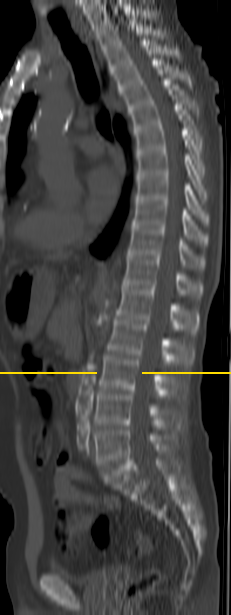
The yellow line on this side view shows where the following axial slice lies.
The line runs through the body of L3.
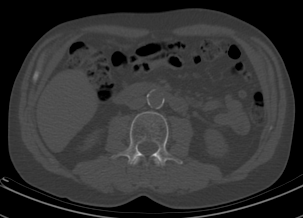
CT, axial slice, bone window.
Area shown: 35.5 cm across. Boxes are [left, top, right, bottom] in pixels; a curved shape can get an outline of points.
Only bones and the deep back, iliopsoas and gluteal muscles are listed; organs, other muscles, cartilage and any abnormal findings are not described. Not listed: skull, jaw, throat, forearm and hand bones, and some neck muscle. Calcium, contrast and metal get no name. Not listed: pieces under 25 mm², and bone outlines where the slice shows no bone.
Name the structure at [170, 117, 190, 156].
Left psoas.
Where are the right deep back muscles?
At [84, 160, 141, 191].
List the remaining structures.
Left deep back muscles: [151, 164, 204, 192]
L3 vertebra: [111, 112, 181, 164]
Right psoas: [106, 117, 127, 151]